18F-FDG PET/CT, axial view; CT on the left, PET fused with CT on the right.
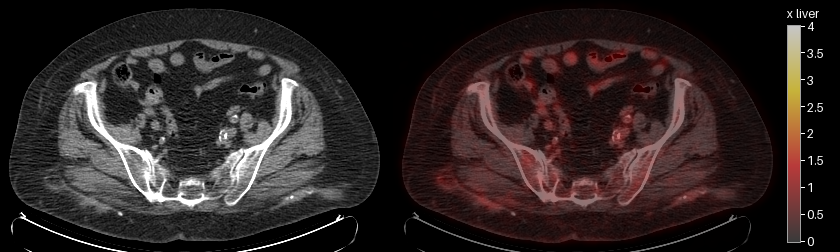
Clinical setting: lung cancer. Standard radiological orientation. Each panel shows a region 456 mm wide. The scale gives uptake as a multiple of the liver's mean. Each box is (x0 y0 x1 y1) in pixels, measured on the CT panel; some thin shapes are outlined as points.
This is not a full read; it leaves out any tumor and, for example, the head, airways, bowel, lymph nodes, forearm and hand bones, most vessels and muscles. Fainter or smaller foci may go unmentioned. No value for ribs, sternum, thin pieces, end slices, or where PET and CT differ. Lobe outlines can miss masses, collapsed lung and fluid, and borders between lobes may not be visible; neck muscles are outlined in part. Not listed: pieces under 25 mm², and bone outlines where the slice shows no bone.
Pelvis.
Left iliac artery at (229 116 237 123). The right iliac artery is at (145 108 153 115). Left iliac vein: (227 127 236 137). Right iliac vein at (151 120 159 130). Left deep back muscles: (200 202 217 210). Right deep back muscles at (164 201 184 211). The left gluteus maximus is at (246 162 318 206), mean uptake 0.3 times the liver's. Right gluteus maximus (65 165 151 212): mean uptake 0.4 times the liver's. The left gluteus medius is at outline 304,97 315,103 320,115 319,147 260,175 262,163 299,126, mean uptake 0.3 times the liver's. Right gluteus medius, (58 113 123 174), mean uptake 0.3 times the liver's. The right gluteus minimus is at outline 78,99 82,103 87,119 108,146 88,133 81,125 76,108. Left iliopsoas, outline 278,89 282,93 279,122 260,143 248,144 245,133 238,124 240,116 248,113 253,117 254,124 250,131 254,132 260,122 269,120 274,114, mean uptake 0.3 times the liver's. Right iliopsoas (100 111 145 144): mean uptake 0.3 times the liver's. Left ilium, outline 283,79 296,83 290,95 289,122 267,147 249,188 234,204 229,205 225,197 231,189 233,173 243,157 243,151 264,142 282,117, mean uptake 0.6 times the liver's. Right ilium, outline 85,82 96,84 98,115 108,133 120,142 147,154 151,174 149,187 156,199 150,201 133,184 117,149 92,125 84,97 73,92 77,85, mean uptake 0.6 times the liver's. Sacrum outline 237,151 242,154 232,169 232,176 226,179 226,190 217,198 204,199 192,206 177,199 161,200 152,184 148,155 166,171 165,183 171,189 176,191 181,181 191,178 202,183 206,193 211,193 216,183 213,171: mean uptake 0.5 times the liver's.